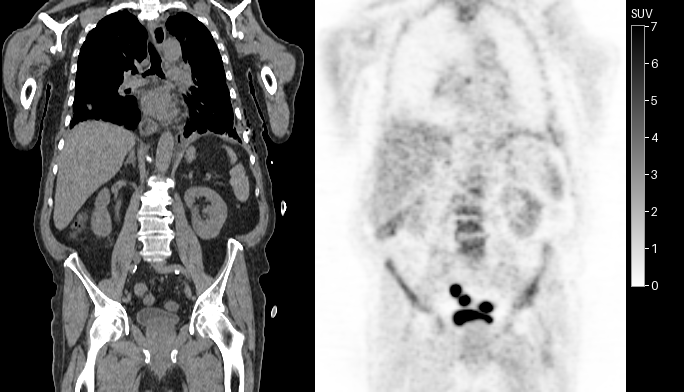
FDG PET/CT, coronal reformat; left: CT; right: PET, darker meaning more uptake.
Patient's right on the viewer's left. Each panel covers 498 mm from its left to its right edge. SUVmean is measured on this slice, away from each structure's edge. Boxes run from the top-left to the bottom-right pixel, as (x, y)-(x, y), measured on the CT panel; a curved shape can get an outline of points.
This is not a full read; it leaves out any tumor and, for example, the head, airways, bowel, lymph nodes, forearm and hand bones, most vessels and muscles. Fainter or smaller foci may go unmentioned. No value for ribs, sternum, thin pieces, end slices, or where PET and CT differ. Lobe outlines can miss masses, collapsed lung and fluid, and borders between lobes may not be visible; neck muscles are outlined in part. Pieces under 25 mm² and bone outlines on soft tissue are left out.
The plane lies in the middle of the trunk.
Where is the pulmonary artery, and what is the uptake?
At (169, 68)-(187, 83) and (123, 77)-(145, 87); SUVmean about 1.3.
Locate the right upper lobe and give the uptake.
At (77, 11)-(146, 80); SUVmean about 0.4.
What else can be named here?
Left gluteus minimus: (224, 274)-(240, 323); SUVmean about 0.8
Right scapula: outline (40, 13) (47, 13) (56, 23) (64, 23) (64, 19) (72, 19) (74, 15) (76, 17) (75, 20) (71, 20) (63, 28) (60, 34) (61, 48) (59, 52) (57, 50) (54, 53) (51, 52) (51, 47) (56, 42) (56, 34) (39, 18); SUVmean about 1.1
Right ribs: outline (127, 2) (134, 2) (136, 4) (136, 7) (121, 7) (114, 12) (110, 12) (109, 14) (107, 14) (108, 9) (114, 8) (119, 4) (126, 4) and (85, 24)-(95, 31) and (79, 38)-(83, 42) and (73, 51)-(78, 55) and (71, 64)-(76, 72) and (70, 81)-(73, 89) and (68, 96)-(72, 106) and (65, 116)-(69, 127) and (58, 139)-(62, 149) and (53, 165)-(56, 173) and (48, 197)-(51, 205)
Right femur: outline (101, 315) (112, 315) (119, 319) (122, 328) (120, 335) (115, 340) (110, 338) (104, 342) (95, 354) (92, 391) (75, 391) (77, 377) (87, 361) (90, 348) (90, 328) (96, 317); SUVmean about 0.8
Vertebrae (parts of 7 levels): (143, 0)-(158, 3) and (140, 2)-(158, 16) and (150, 176)-(153, 179) and (145, 182)-(172, 198) and (139, 197)-(170, 215) and (139, 218)-(172, 232) and (139, 234)-(172, 254); SUVmean about 3.4 away from the focus
Right iliac vein: (123, 294)-(130, 301)
Spleen: (229, 165)-(248, 200) and (225, 146)-(236, 162); SUVmean about 2.1
Stomach: (185, 146)-(194, 162)
Left scapula: outline (242, 0) (249, 0) (249, 1) (247, 5) (246, 5) (245, 7) (240, 11) (240, 12) (238, 12) (237, 13) (234, 19) (234, 27) (236, 28) (236, 29) (238, 30) (239, 32) (241, 32) (242, 34) (242, 37) (241, 38) (239, 38) (238, 37) (233, 37) (232, 35) (232, 21) (229, 15) (227, 14) (226, 11) (225, 10) (223, 10) (222, 8) (217, 7) (216, 5) (214, 5) (213, 2) (219, 2) (219, 5) (221, 8) (226, 8) (227, 9) (231, 9) (232, 8) (236, 8) (238, 4) (240, 4) (241, 3); SUVmean about 1.3
Right gluteus medius: (63, 270)-(76, 331); SUVmean about 0.8
Right inferior pubic (ischiopubic) ramus: (143, 349)-(149, 363)
Portal and splenic vein: (206, 174)-(210, 179)
Left iliopsoas: outline (176, 197) (181, 204) (187, 226) (196, 238) (201, 269) (209, 276) (214, 276) (225, 257) (226, 259) (219, 277) (200, 293) (196, 292) (195, 285) (178, 256) (173, 211) (173, 203); SUVmean about 1.1
Left kidney: (184, 188)-(226, 239); SUVmean about 2.2
Liver: (53, 120)-(134, 230); SUVmean about 2.0
Right iliopsoas: outline (133, 193) (135, 193) (138, 201) (134, 214) (136, 221) (135, 247) (128, 266) (128, 273) (123, 279) (119, 299) (113, 301) (99, 290) (99, 281) (100, 279) (108, 279) (112, 275) (113, 249) and (86, 272)-(93, 282); SUVmean about 1.2
Left ilium and acetabulum: outline (229, 238) (234, 238) (242, 248) (241, 250) (240, 248) (237, 249) (225, 279) (222, 295) (220, 296) (223, 310) (219, 314) (217, 312) (206, 312) (198, 320) (194, 321) (193, 331) (190, 333) (190, 319) (196, 300) (223, 273) (228, 260); SUVmean about 2.6
Right gluteus minimus: (75, 276)-(89, 320); SUVmean about 0.9
Left humerus: (261, 66)-(275, 93); SUVmean about 0.9
Right common iliac vein: (133, 251)-(140, 263)
Aorta: (155, 131)-(172, 173) and (163, 39)-(180, 57); SUVmean about 1.6
Right adrenal gland: (124, 150)-(135, 168)
Left femur: (196, 309)-(243, 391); SUVmean about 1.0
Left atrium: (141, 88)-(170, 119); SUVmean about 1.4
Left adrenal gland: (182, 174)-(186, 177)
Left lower lobe: (184, 113)-(206, 136)
Left external iliac artery: (192, 294)-(195, 299)
Right ilium and acetabulum: outline (71, 253) (76, 253) (76, 260) (81, 271) (98, 290) (113, 302) (118, 302) (123, 308) (128, 321) (128, 333) (124, 331) (123, 324) (121, 323) (120, 325) (114, 318) (98, 318) (96, 316) (95, 304) (82, 279) (69, 265) (63, 263); SUVmean about 2.3
Urinary bladder: (137, 308)-(178, 325); peak over SUV 7, where the scale ends
Right middle lobe: (73, 75)-(128, 112); SUVmean about 0.4
Right lower lobe: (70, 96)-(139, 128); SUVmean about 0.7
Left ribs: (161, 0)-(186, 10) and (198, 17)-(207, 23) and (211, 32)-(217, 38) and (218, 43)-(222, 50) and (223, 56)-(227, 63) and (226, 71)-(230, 80) and (230, 90)-(234, 98) and (235, 109)-(240, 119) and (243, 131)-(247, 142) and (251, 156)-(253, 164) and (255, 189)-(258, 194)
Left iliac artery: (165, 264)-(187, 277); SUVmean about 1.0
Right iliac artery: (129, 264)-(135, 273)
Right humerus: (21, 77)-(35, 108); SUVmean about 1.0
Left pubic bone: (171, 349)-(176, 363)
Left gluteus medius: (234, 251)-(250, 323); SUVmean about 0.8
Right kidney: (91, 189)-(111, 235); SUVmean about 1.8
Left upper lobe: (166, 13)-(240, 142); SUVmean about 0.5 away from the focus
Left iliac vein: (151, 261)-(169, 271) and (185, 285)-(190, 297)
Focal uptake in the spine, at (147, 9)-(150, 12): peak SUV 4.1 in this picture. Focal uptake in the lower neck or upper chest, near the midline, next to the spine, at (143, 15)-(158, 22): peak SUV 3.9 in this picture. There is a focus of increased uptake in the chest, near the midline (peak SUV 3.6 in this picture), at (152, 79)-(154, 83). A focus of increased uptake lies in the chest, left of the midline, next to the left upper lobe, at (234, 128)-(236, 130); peak SUV 3.2 in this picture. Focal uptake in the lower neck, near the midline, next to the spine, at (141, 2)-(146, 5): peak SUV 3.0 in this picture. A focus of increased uptake lies in the lower neck, left of the midline, next to the spine and a left rib, at (159, 4)-(161, 10); peak SUV 2.9 in this picture. At the edge of a vertebra, degenerative change or muscle can take up FDG; infection, inflammation or a tumor can look the same.
Further areas of uptake in the abdomen or pelvis: (134, 283)-(155, 307) and (76, 231)-(78, 233); brightest of these: peak over SUV 7, where the scale ends.